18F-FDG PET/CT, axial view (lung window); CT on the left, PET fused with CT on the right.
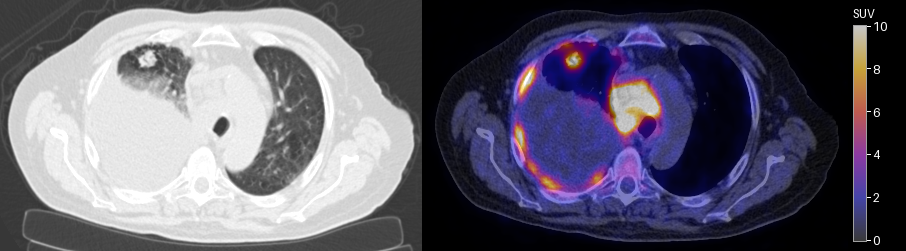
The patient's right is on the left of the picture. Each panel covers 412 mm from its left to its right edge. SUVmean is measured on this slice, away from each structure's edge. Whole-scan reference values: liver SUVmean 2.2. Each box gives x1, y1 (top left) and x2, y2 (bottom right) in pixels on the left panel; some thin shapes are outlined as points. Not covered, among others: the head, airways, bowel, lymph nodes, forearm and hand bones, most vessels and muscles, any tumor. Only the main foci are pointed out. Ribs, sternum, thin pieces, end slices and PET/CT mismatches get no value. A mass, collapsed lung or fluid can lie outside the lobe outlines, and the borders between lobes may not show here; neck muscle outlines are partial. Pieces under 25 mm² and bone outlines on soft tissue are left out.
Chest.
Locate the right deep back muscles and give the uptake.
At x1=164 y1=198 x2=195 y2=215; SUVmean 1.1.
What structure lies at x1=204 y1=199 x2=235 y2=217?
Left deep back muscles, SUVmean 1.2.
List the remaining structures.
Sternum: x1=195 y1=26 x2=237 y2=46
Left lower lobe: x1=226 y1=168 x2=285 y2=195; SUVmean 0.7, well below the liver
Vertebrae (parts of two levels): x1=191 y1=149 x2=212 y2=159 and outline 191,158 196,166 213,160 213,183 227,190 233,197 232,202 211,197 199,205 187,196 168,202 168,195 188,182 188,161; SUVmean 2.3
Left upper lobe: x1=244 y1=47 x2=323 y2=186; SUVmean 0.4, well below the liver
Right scapula: outline 52,128 66,133 67,159 73,169 98,198 111,202 114,208 93,204 92,193 69,168 64,159 64,143 52,134
Right ribs: x1=87 y1=62 x2=109 y2=101 and x1=86 y1=136 x2=98 y2=167 and outline 183,170 186,173 185,180 162,194 156,194 152,198 154,200 132,203 116,194 115,190 159,192 175,181
Aorta: x1=223 y1=79 x2=265 y2=169; SUVmean 1.3, below the liver
Left scapula: outline 343,156 357,156 357,160 344,166 339,182 332,189 306,206 302,212 303,219 290,215 282,216 284,213 300,210 330,187 339,177
Left ribs: x1=272 y1=36 x2=283 y2=44 and outline 318,70 328,85 329,97 331,98 332,115 329,127 327,126 326,105 324,104 323,88 318,78 and x1=301 y1=155 x2=322 y2=186 and x1=216 y1=170 x2=233 y2=187 and x1=244 y1=193 x2=283 y2=206
Increased uptake in the chest, near the midline, next to the aorta covers x1=176 y1=72 x2=235 y2=148 (peak above SUV 10, the top of the scale). There is a focus of increased uptake at the edge of a right rib (peak above SUV 10, the top of the scale), at x1=91 y1=61 x2=116 y2=103. An area of increased uptake lies in the chest, right of the midline, next to a right rib, covering x1=86 y1=115 x2=181 y2=192; peak above SUV 10, the top of the scale. There is a focus of increased uptake in the right lung field (peak above SUV 10, the top of the scale), at x1=125 y1=38 x2=171 y2=72. Focal uptake in the chest, near the midline, at x1=184 y1=48 x2=200 y2=66: peak SUV 4.0 in this picture. A focus of increased uptake lies in the chest, near the midline, next to the spine, at x1=196 y1=155 x2=209 y2=165; peak SUV 3.7 in this picture. At the edge of a vertebra, degenerative change or muscle can take up FDG; infection, inflammation or a tumor can look the same.